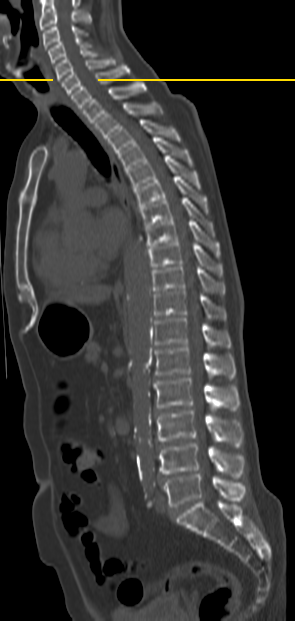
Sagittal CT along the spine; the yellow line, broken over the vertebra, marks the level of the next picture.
Level: C6.
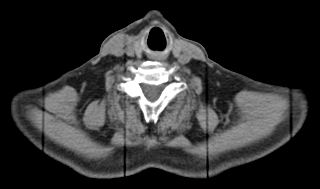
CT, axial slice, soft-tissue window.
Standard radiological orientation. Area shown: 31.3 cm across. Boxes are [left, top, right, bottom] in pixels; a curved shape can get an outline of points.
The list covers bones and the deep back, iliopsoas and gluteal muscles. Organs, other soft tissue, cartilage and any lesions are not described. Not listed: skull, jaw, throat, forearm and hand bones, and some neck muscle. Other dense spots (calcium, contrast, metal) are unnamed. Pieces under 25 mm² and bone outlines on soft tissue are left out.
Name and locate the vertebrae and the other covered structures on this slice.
The part of C5 is at [142, 62, 158, 65]. The C6 vertebra is at [130, 66, 176, 84]. The part of C7 is at outline 127,82 136,83 148,102 156,102 171,83 184,83 186,88 173,95 154,122 145,119 139,104 140,94 117,88. The left deep back muscles (part) are at [159, 108, 187, 138]. Right deep back muscles (part): [111, 103, 141, 138].